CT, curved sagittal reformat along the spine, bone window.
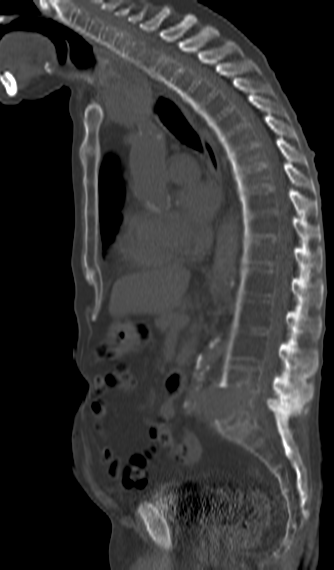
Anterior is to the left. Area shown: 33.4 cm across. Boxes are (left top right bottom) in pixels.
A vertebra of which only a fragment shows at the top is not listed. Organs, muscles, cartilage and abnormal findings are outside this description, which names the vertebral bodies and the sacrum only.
The vertebral bodies shown are:
C2: (50 0 76 23) (cut by the top edge)
C3: (72 12 88 31)
C4: (89 20 102 36)
C5: (100 27 116 44)
C6: (115 34 129 52)
C7: (127 42 143 62)
T1: (142 51 160 72)
T2: (157 60 178 82)
T3: (174 70 196 94)
T4: (193 81 212 101)
T5: (199 95 229 121)
T6: (213 110 243 136)
T7: (224 126 255 155)
T8: (232 147 266 173)
T9: (236 168 271 191)
T10: (242 191 276 215)
T11: (244 213 277 237)
T12: (242 240 277 264)
L1: (239 270 276 296)
L2: (234 303 271 329)
L3: (228 333 265 359)
L4: (223 366 260 392)
L5: (208 393 266 417)
Sacrum and coccyx: (215 417 306 557)